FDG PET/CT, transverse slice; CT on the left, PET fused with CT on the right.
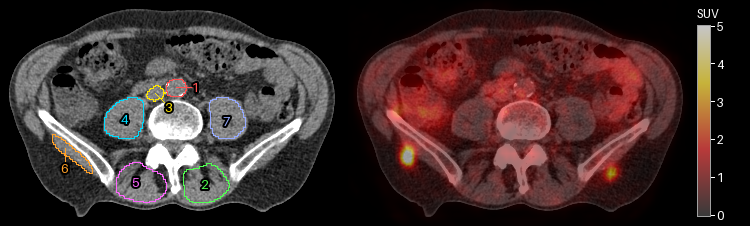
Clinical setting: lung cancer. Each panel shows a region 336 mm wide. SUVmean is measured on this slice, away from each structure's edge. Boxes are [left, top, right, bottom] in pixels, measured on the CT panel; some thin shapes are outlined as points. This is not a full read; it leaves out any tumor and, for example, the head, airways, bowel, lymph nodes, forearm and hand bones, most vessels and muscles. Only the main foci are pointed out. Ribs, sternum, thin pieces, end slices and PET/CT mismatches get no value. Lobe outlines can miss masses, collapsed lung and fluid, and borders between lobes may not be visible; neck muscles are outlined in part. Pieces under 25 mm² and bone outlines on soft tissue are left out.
Level of the iliac crests.
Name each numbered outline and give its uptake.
1: aorta, SUVmean about 1.3
2: left deep back muscles, SUVmean about 0.5
3: inferior vena cava
4: right psoas, SUVmean about 0.6
5: right deep back muscles, SUVmean about 0.6
6: right gluteus medius
7: left psoas, SUVmean about 0.5
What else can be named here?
Left gluteus medius: [261, 156, 272, 165]
Left ilium: outline 298,117 302,122 297,130 267,148 238,181 230,178 233,163; SUVmean about 0.9
Right ilium: outline 38,108 45,109 56,122 106,160 114,176 108,185 101,181 81,151 42,121; SUVmean about 0.9
Vertebrae (parts of two levels): [147, 100, 202, 139] and [146, 145, 162, 165] and [186, 145, 198, 161] and outline 159,148 165,149 172,160 188,149 194,162 179,165 175,171 177,192 172,192 166,165 162,162 158,162 157,167 152,165; SUVmean about 1.0
Further areas of uptake in the abdomen or pelvis: [54, 149, 64, 163]; peak over SUV 5, where the scale ends.